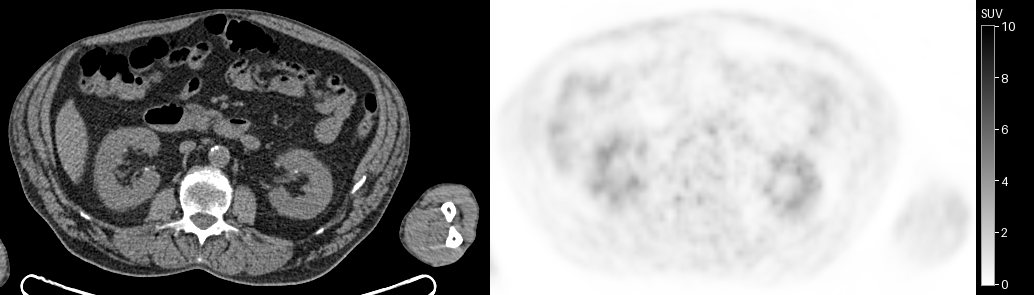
PET/CT with FDG, transverse slice; CT on the left, PET in inverted gray scale on the right.
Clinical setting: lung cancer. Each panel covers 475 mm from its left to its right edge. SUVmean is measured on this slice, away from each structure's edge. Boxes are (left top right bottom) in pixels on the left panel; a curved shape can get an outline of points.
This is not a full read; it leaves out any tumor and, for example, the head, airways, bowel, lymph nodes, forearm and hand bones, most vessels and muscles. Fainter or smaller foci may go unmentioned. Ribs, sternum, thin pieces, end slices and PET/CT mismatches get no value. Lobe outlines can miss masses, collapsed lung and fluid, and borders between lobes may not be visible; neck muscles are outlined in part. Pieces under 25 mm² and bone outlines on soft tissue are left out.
The slice passes through the abdomen.
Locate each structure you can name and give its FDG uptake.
Outlined structures:
- Left kidney: (269 150 331 218); SUVmean 2.4
- Right kidney: (94 127 159 209); SUVmean 2.3
- Liver: (55 99 87 181); SUVmean 1.8
- Pancreas: (188 103 217 129); SUVmean 1.0
- Aorta: (208 145 230 166); SUVmean 1.2
- Inferior vena cava: (180 140 194 152)
- Left deep back muscles: (206 236 285 272); SUVmean 0.9
- Right deep back muscles: (118 233 196 266); SUVmean 0.8
- Left psoas: (234 187 254 222); SUVmean 0.9
- Right psoas: (149 187 174 218); SUVmean 0.9
- Vertebra: (168 174 237 242); SUVmean 1.4
- Left rib: (352 176 365 192)